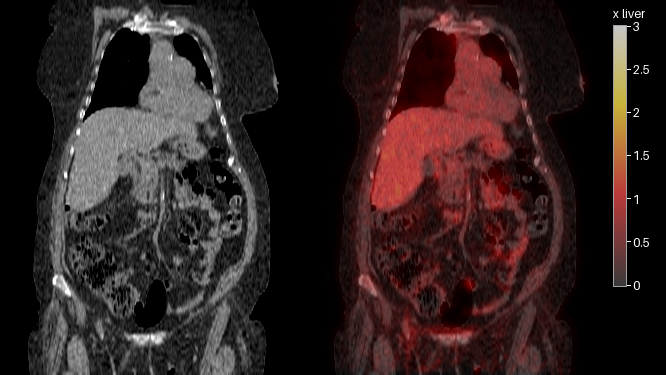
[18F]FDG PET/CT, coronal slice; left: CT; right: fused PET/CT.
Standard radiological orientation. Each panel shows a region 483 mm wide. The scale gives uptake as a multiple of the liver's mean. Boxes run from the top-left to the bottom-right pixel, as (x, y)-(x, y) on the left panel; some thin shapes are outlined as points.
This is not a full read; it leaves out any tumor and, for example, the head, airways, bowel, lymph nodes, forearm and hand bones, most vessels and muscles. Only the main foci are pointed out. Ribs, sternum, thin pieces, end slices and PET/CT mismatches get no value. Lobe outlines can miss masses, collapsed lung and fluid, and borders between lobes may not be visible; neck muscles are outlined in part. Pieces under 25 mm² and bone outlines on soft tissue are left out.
The plane lies in the front part of the trunk.
[{"structure": "gallbladder", "location": "(117, 162)-(128, 177)"}, {"structure": "liver", "location": "(65, 106)-(197, 208)", "uptake": "mean uptake on this slice 1.0 times the whole liver's mean"}, {"structure": "right lower lobe", "location": "outline (99, 103) (124, 103) (124, 105) (101, 105) (100, 108) (95, 108) (94, 111) (90, 112) (90, 115) (86, 115) (84, 118) (85, 112) (89, 106) (98, 106)"}, {"structure": "right middle lobe", "location": "(91, 75)-(143, 105)", "uptake": "mean uptake 0.3 times the liver's"}, {"structure": "left upper lobe", "location": "outline (180, 34) (187, 34) (197, 44) (209, 72) (211, 86) (206, 86) (205, 81) (201, 80) (197, 74) (196, 66) (193, 65) (191, 59) (187, 58) (186, 55) (181, 55) (174, 46) (174, 37) (179, 37)", "uptake": "mean uptake 0.3 times the liver's"}, {"structure": "right upper lobe", "location": "(98, 28)-(149, 80)", "uptake": "mean uptake 0.3 times the liver's"}, {"structure": "pancreas", "location": "(134, 169)-(154, 202) and (158, 153)-(184, 171)", "uptake": "mean uptake 0.5 times the liver's"}, {"structure": "stomach", "location": "(174, 134)-(206, 161)", "uptake": "mean uptake 0.8 times the liver's"}, {"structure": "myocardium", "location": "(180, 87)-(210, 111)", "uptake": "mean uptake 0.5 times the liver's"}, {"structure": "right atrium", "location": "(138, 78)-(159, 111)", "uptake": "mean uptake 0.8 times the liver's"}, {"structure": "right ventricle", "location": "(156, 75)-(206, 121)", "uptake": "mean uptake 0.7 times the liver's"}, {"structure": "aorta", "location": "(149, 41)-(173, 90)", "uptake": "mean uptake 0.8 times the liver's"}, {"structure": "right femoral artery", "location": "(97, 322)-(102, 336)"}, {"structure": "portal and splenic vein", "location": "outline (128, 150) (136, 150) (136, 155) (140, 156) (141, 159) (164, 162) (163, 168) (158, 168) (157, 171) (141, 168) (134, 156) (129, 155)"}, {"structure": "pulmonary artery", "location": "(172, 59)-(192, 74)", "uptake": "mean uptake 0.8 times the liver's"}, {"structure": "right iliopsoas", "location": "(74, 297)-(84, 321)"}, {"structure": "left pubic bone near the pubic tubercle", "location": "(151, 334)-(162, 340)"}, {"structure": "right ilium", "location": "(53, 275)-(69, 293)", "uptake": "mean uptake 0.6 times the liver's"}, {"structure": "right pubic bone near the pubic tubercle", "location": "(134, 334)-(148, 340)"}, {"structure": "right clavicle", "location": "(135, 16)-(146, 24)"}, {"structure": "sternum", "location": "(139, 22)-(175, 33)"}, {"structure": "right ribs", "location": "(101, 50)-(104, 58) and (96, 66)-(98, 71) and (91, 81)-(94, 90) and (86, 97)-(90, 105) and (80, 109)-(83, 118) and (77, 128)-(79, 133) and (70, 147)-(72, 152) and (65, 172)-(66, 177)"}, {"structure": "left ribs", "location": "(204, 53)-(206, 58) and (210, 69)-(213, 77) and (213, 87)-(215, 93) and (216, 100)-(219, 108) and (221, 116)-(225, 124) and (226, 134)-(230, 143) and (229, 156)-(233, 165)"}]